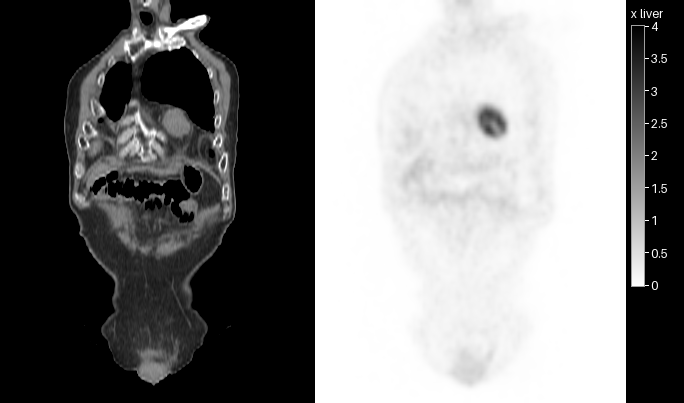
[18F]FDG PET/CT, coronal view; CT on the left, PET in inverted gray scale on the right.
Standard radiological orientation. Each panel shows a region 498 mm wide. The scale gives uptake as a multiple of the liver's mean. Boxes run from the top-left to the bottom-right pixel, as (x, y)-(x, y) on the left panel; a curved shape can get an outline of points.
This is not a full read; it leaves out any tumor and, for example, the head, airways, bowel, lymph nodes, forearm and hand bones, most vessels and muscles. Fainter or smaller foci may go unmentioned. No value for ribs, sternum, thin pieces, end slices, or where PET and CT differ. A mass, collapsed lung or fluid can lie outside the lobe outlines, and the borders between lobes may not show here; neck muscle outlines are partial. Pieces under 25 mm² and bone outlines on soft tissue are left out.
The plane lies in the front part of the trunk.
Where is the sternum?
At (132, 112)-(155, 158) and (127, 34)-(164, 58).
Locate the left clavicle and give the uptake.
At (159, 28)-(175, 43) and (180, 16)-(205, 30); mean uptake 0.5 times the liver's.
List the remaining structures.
Left ribs: (179, 37)-(184, 46) and (193, 53)-(197, 58) and (208, 69)-(211, 77) and (214, 91)-(218, 102) and (214, 116)-(220, 127) and (214, 134)-(221, 146) and (217, 153)-(226, 171) and (223, 184)-(227, 199)
Myocardium: (165, 109)-(190, 133); peak uptake 3.0 times the liver's mean
Stomach: (181, 166)-(203, 193); mean uptake 0.3 times the liver's
Right ventricle: (162, 116)-(175, 136)
Right clavicle: (133, 28)-(136, 36)
Liver: (86, 162)-(110, 186) and (89, 141)-(102, 155)
Left upper lobe: (141, 50)-(213, 130); mean uptake 0.2 times the liver's
Left ventricle: (176, 122)-(185, 130)
Right middle lobe: (107, 103)-(123, 121)
Right ribs: (98, 75)-(104, 83) and (91, 103)-(101, 111) and (83, 122)-(94, 133) and (78, 137)-(88, 146) and (77, 166)-(80, 168)
Right upper lobe: (101, 62)-(130, 108); mean uptake 0.2 times the liver's